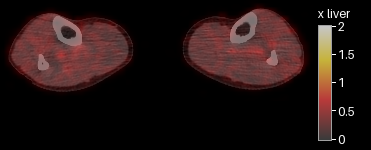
[18F]FDG PET/CT, axial view; PET fused with CT.
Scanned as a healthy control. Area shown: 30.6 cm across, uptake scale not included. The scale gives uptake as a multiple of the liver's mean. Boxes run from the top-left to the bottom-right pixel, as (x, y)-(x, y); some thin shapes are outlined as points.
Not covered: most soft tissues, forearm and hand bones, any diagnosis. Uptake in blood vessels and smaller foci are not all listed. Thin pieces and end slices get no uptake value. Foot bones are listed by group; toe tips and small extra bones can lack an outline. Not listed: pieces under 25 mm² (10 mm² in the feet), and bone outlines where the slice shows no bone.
Lower legs.
Left fibula at (267, 51)-(277, 65). Right fibula at (38, 54)-(48, 70). Left tibia, (230, 12)-(257, 43), mean uptake 0.1 times the liver's. Right tibia, (52, 16)-(81, 46), mean uptake 0.1 times the liver's.